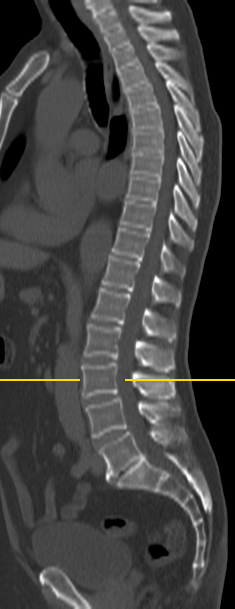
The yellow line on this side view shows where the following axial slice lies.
Level: L3.
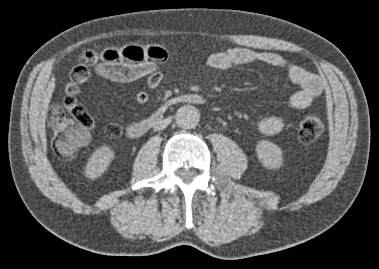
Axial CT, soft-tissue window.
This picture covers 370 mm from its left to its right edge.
Body composition at L3:
Subcutaneous fat: 159 cm²
Visceral fat: 214 cm²
Skeletal muscle: 178 cm², mean density 13 HU